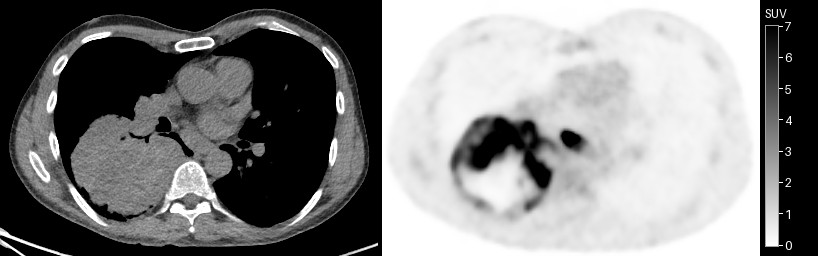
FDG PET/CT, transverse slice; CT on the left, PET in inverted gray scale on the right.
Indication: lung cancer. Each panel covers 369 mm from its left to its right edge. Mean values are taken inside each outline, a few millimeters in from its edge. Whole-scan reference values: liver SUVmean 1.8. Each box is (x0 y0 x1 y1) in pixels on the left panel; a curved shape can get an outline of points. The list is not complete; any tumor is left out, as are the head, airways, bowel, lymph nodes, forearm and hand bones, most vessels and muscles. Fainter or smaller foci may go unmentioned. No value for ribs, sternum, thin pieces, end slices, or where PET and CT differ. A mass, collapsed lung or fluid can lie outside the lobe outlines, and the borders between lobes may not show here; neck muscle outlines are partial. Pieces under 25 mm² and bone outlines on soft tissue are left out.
Chest.
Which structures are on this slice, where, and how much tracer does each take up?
Left lower lobe (215 137 329 226): SUVmean 0.4, well below the liver. The right lower lobe is at outline 64,102 100,105 115,111 98,111 80,126 77,139 65,159 66,169 54,126 54,111, SUVmean 0.3, well below the liver. Right middle lobe (64 67 149 115): SUVmean 0.3, well below the liver. The left upper lobe is at (215 30 335 141), SUVmean 0.4, well below the liver. The right upper lobe is at (58 37 198 104), SUVmean 0.4, well below the liver. Left atrium at (201 116 218 130). Aorta (178 65 215 103) and (205 150 232 178): SUVmean 1.5, below the liver. The pulmonary artery is at (216 60 251 97) and (148 105 175 119) and (253 143 264 155), SUVmean 1.5, below the liver. Left deep back muscles, (196 215 239 236), SUVmean 0.8. The right deep back muscles are at (147 215 186 234), SUVmean 1.0. Right scapula: (29 152 49 181). The sternum is at (175 37 214 51). Vertebra, (170 162 209 198) and (170 206 209 222), SUVmean 2.1. Right ribs: (81 33 108 43) and (53 57 66 75) and (47 93 55 113) and (50 135 58 159) and (72 189 106 225) and (161 195 170 211). The left ribs are at (271 23 297 35) and (323 48 338 68) and (336 93 343 114) and (328 140 336 165) and (290 192 319 225) and (209 192 224 212).
An area of increased uptake lies in the chest, right of the midline, next to the right lower lobe, covering (68 114 206 212); peak above SUV 7, the top of the scale. There is a focus of increased uptake in the chest, right of the midline, next to a right rib (peak SUV 3.7 in this picture), at (90 199 104 208).